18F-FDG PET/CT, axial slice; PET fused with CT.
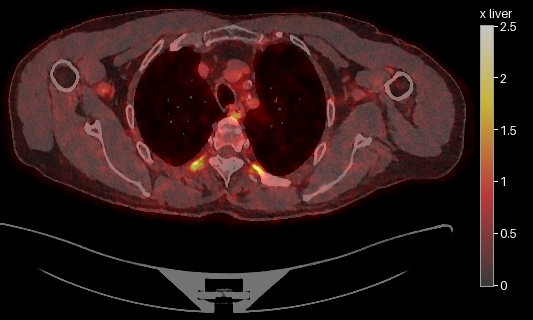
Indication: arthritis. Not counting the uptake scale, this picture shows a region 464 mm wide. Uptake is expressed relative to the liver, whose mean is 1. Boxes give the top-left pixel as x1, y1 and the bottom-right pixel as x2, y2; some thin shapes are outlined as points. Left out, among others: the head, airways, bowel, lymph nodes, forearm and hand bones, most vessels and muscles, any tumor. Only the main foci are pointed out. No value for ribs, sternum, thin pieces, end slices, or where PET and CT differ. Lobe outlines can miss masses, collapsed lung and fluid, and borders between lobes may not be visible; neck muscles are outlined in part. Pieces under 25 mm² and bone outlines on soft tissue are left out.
Thoracic level.
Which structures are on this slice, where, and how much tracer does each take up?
Anatomy and uptake:
Left upper lobe: x1=244 y1=44 x2=326 y2=175; mean uptake 0.2 times the liver's
Right upper lobe: x1=134 y1=47 x2=225 y2=165; mean uptake 0.2 times the liver's
Left deep back muscles: x1=231 y1=171 x2=259 y2=196; mean uptake 0.4 times the liver's
Right deep back muscles: x1=189 y1=168 x2=221 y2=194; mean uptake 0.3 times the liver's
Left humerus: x1=386 y1=71 x2=412 y2=99; mean uptake 0.2 times the liver's
Right humerus: x1=51 y1=59 x2=79 y2=92; mean uptake 0.2 times the liver's
Left scapula: outline 358,134 369,137 371,142 366,147 359,148 354,154 346,175 328,190 321,191 308,201 304,199 307,194 312,194 343,175 350,164
Right scapula: outline 95,120 99,122 103,147 111,164 127,179 140,183 148,195 143,195 136,185 127,182 112,170 104,156 101,143 84,129 86,123 93,125
Sternum: x1=203 y1=25 x2=262 y2=45
Vertebrae (parts of three levels): x1=220 y1=117 x2=236 y2=124 and x1=213 y1=126 x2=243 y2=152 and x1=212 y1=157 x2=222 y2=161 and outline 209,159 216,160 220,165 224,163 231,165 237,162 243,164 229,176 226,187 226,183 217,169 209,164 and x1=224 y1=159 x2=242 y2=162 and x1=249 y1=174 x2=257 y2=182; mean uptake 0.6 times the liver's
Right ribs: x1=169 y1=36 x2=185 y2=51 and x1=140 y1=40 x2=164 y2=70 and x1=126 y1=104 x2=133 y2=127 and x1=137 y1=141 x2=151 y2=162
Left ribs: x1=289 y1=35 x2=308 y2=53 and x1=326 y1=98 x2=335 y2=125 and x1=314 y1=141 x2=325 y2=164 and x1=254 y1=166 x2=290 y2=185
A focus of increased uptake lies in the chest, right of the midline, next to the right deep back muscles and the right upper lobe, at x1=190 y1=158 x2=203 y2=170; peak uptake 2.1 times the liver's mean.